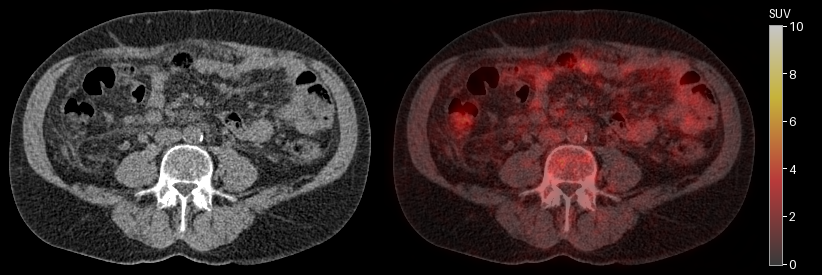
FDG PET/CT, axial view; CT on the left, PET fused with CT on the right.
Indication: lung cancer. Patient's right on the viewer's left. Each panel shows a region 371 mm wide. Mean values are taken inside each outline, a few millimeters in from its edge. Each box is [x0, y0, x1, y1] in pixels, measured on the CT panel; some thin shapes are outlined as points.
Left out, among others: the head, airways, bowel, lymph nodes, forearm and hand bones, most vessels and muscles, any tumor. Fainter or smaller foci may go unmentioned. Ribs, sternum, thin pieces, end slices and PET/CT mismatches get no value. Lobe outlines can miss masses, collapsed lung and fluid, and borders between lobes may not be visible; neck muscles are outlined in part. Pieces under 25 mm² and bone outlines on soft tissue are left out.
Abdominal level.
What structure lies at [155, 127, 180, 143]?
Inferior vena cava, SUVmean about 2.3.
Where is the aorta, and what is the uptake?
At [183, 126, 202, 143]; SUVmean about 2.1.
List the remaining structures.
Right deep back muscles: [113, 203, 177, 245]; SUVmean about 1.0
Vertebrae (parts of two levels): outline 175,146 195,146 205,150 211,161 209,182 212,188 234,197 232,200 213,194 211,209 207,209 192,192 197,183 173,182 171,185 185,197 182,231 179,226 183,201 178,194 170,194 162,208 156,205 158,198 152,192 140,196 135,194 151,189 158,182 164,155 and [169, 195, 174, 205] and [193, 198, 200, 206]; SUVmean about 2.6
Left deep back muscles: [189, 204, 251, 248]; SUVmean about 1.1
Right psoas: [118, 146, 157, 185]; SUVmean about 1.1
Left psoas: [218, 147, 254, 189]; SUVmean about 1.1